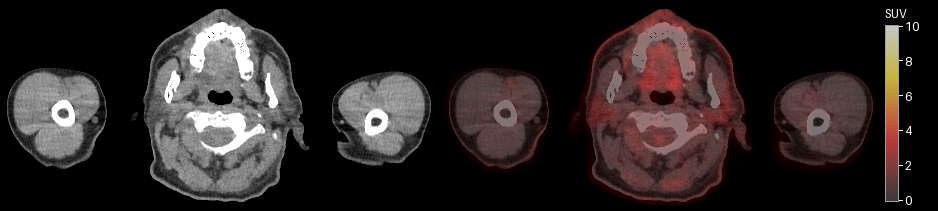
FDG PET/CT, axial slice; CT on the left, PET fused with CT on the right.
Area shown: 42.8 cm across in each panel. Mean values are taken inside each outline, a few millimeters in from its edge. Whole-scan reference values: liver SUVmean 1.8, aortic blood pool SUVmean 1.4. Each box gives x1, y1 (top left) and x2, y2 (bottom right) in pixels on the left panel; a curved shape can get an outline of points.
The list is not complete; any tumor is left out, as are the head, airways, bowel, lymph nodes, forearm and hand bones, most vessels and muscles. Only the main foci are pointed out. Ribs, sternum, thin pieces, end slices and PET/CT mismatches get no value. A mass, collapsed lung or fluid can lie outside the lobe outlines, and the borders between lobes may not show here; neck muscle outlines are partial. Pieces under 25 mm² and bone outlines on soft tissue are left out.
Level of the upper cervical spine.
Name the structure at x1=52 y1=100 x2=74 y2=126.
Right humerus, SUVmean about 0.5.
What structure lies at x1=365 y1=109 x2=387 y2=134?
Left humerus, SUVmean about 0.3.
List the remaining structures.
Cervical vertebrae (parts of two levels): x1=188 y1=111 x2=241 y2=130 and outline 241,118 245,123 245,133 258,124 262,126 263,132 247,137 224,153 214,153 210,148 226,146 237,136 234,128; SUVmean about 1.0
A focus of increased uptake lies at the level of the upper neck, near the midline, in front of the spine, at x1=223 y1=67 x2=238 y2=89; peak SUV 3.6 in this picture. Focal uptake at the level of the upper neck, right of the midline, in front of the spine, at x1=200 y1=74 x2=214 y2=88: peak SUV 3.1 in this picture. There is a focus of increased uptake at the level of the upper neck, over 4 cm in front of the spine, near the midline (peak SUV 2.7 in this picture), at x1=217 y1=46 x2=221 y2=51.